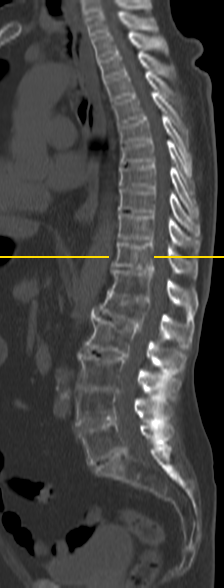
Sagittal CT along the spine; the yellow line, broken over the vertebra, marks the level of the next picture.
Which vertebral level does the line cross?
The line crosses the T11 vertebral body.
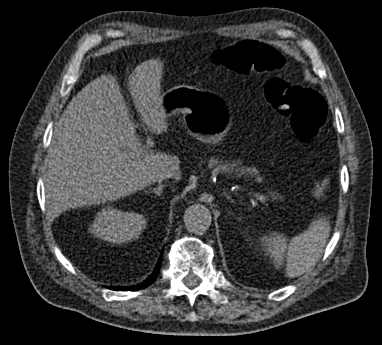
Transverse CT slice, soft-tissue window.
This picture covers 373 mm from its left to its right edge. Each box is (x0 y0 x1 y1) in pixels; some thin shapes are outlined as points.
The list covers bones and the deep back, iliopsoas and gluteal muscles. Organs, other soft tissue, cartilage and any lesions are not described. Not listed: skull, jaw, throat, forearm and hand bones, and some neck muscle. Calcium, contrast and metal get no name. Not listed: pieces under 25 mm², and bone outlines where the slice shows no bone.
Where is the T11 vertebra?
At (166 236 225 305).
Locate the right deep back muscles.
At (123 297 187 317).
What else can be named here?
Right 10th rib: (54 247 73 272)
Right 11th rib: (102 289 136 300)
Right 8th rib: (45 121 51 145)
Left deep back muscles: (199 298 259 320)
Left 11th rib: (269 286 295 299) and (216 273 226 285)
Right 7th rib: (62 75 75 92)
Left 9th rib: (342 164 347 189)
Left 8th rib: (336 107 342 131)
Right 9th rib: (37 178 44 208)
Left 10th rib: (323 232 338 259)